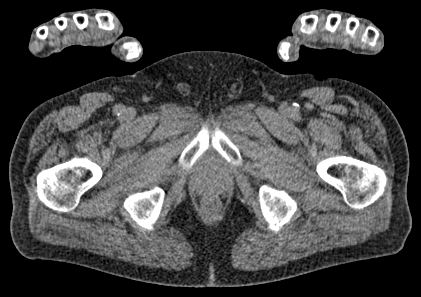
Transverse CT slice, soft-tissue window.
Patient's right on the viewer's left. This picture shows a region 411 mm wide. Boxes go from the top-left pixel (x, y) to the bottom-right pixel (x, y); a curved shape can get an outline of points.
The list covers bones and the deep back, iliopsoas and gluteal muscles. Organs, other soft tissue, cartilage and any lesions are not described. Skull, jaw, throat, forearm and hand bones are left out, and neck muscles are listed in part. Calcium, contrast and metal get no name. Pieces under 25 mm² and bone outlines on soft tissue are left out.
Pelvis.
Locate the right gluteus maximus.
At (35, 211) to (190, 267).
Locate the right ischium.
At (125, 188) to (164, 228).
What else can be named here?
Left femur: (316, 156) to (385, 208)
Left iliopsoas: (309, 120) to (341, 150)
Left gluteus maximus: (235, 209) to (385, 270)
Left pubic bone: (212, 128) to (241, 167)
Left ischium: (258, 186) to (296, 230)
Right pubic bone: (178, 128) to (208, 170)
Right femur: (37, 158) to (102, 211)
Right iliopsoas: (78, 134) to (100, 156)